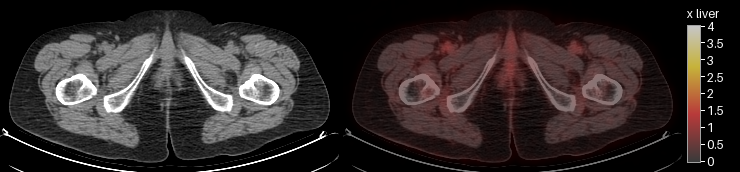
FDG PET/CT, axial slice; CT on the left, PET fused with CT on the right.
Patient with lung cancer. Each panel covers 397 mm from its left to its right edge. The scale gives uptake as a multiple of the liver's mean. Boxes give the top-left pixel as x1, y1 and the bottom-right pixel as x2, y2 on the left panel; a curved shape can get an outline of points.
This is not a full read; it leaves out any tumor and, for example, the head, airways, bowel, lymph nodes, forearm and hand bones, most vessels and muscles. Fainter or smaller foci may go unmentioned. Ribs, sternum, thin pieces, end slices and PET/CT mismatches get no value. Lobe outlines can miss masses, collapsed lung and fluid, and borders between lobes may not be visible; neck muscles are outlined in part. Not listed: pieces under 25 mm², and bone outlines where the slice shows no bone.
Pelvic level.
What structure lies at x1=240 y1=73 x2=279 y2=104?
Left femur, mean uptake 0.3 times the liver's.
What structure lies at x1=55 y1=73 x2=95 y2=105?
Right femur, mean uptake 0.3 times the liver's.
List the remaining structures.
Left inferior pubic (ischiopubic) ramus and ischium: outline 183,54 192,62 208,87 231,96 232,105 229,111 217,110 209,103 182,61; mean uptake 0.2 times the liver's
Left gluteus maximus: x1=204 y1=109 x2=284 y2=142; mean uptake 0.2 times the liver's
Left iliopsoas: x1=246 y1=62 x2=258 y2=74
Right iliopsoas: x1=79 y1=61 x2=91 y2=74
Right inferior pubic (ischiopubic) ramus and ischium: outline 151,55 152,61 123,108 117,112 108,112 104,106 104,97 126,88; mean uptake 0.2 times the liver's
Right gluteus maximus: x1=54 y1=109 x2=137 y2=145; mean uptake 0.3 times the liver's